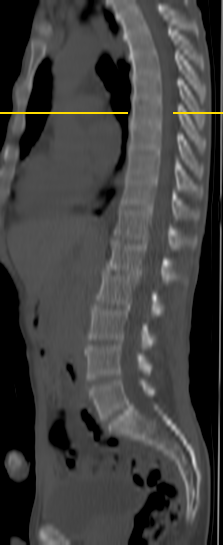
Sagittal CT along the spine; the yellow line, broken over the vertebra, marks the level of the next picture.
The line runs through the body of T8.
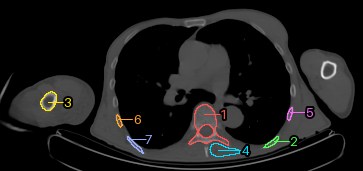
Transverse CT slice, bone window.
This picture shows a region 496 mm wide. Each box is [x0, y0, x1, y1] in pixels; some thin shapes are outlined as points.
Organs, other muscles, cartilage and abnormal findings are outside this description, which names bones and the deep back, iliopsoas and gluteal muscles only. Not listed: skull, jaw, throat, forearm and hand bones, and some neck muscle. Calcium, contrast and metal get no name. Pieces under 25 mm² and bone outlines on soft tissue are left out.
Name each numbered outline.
1: T8 vertebra
2: left 8th rib
3: right humerus
4: left deep back muscles
5: left 7th rib
6: right 7th rib
7: right 8th rib
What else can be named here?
Part of T7: [204, 146, 207, 155]
Left 3rd rib: [253, 24, 264, 33]
Left 4th rib: [275, 44, 283, 54]
Left 5th rib: [286, 64, 292, 73]
Left 6th rib: [290, 85, 295, 96]
Right 3rd rib: [124, 32, 135, 42]
Right 4th rib: [111, 58, 116, 69]
Right 5th rib: [110, 79, 114, 89]
Right 6th rib: [113, 97, 117, 107]
Sternum: [185, 19, 205, 26]
Left humerus: [320, 60, 336, 79]
Right deep back muscles: [176, 144, 203, 158]